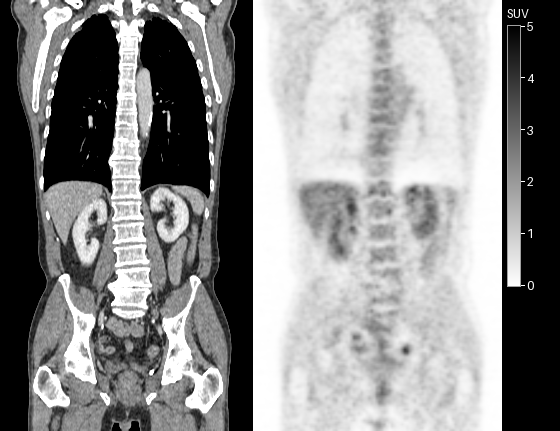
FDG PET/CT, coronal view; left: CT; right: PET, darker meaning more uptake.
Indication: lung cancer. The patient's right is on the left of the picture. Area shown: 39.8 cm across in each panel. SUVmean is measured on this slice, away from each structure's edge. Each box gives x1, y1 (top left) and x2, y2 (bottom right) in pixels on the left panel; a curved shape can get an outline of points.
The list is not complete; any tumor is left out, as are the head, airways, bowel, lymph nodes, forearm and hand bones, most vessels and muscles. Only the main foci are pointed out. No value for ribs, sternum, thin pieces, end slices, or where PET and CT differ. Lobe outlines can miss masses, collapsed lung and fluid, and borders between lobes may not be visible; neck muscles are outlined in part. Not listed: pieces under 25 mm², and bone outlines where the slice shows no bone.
The plane lies in the back part of the trunk.
[{"structure": "left kidney", "location": "x1=150 y1=187 x2=188 y2=241", "uptake": "SUVmean about 2.4"}, {"structure": "right kidney", "location": "x1=72 y1=199 x2=106 y2=263", "uptake": "SUVmean about 2.5"}, {"structure": "liver", "location": "x1=46 y1=182 x2=101 y2=243", "uptake": "SUVmean about 2.2"}, {"structure": "left lower lobe", "location": "x1=140 y1=79 x2=208 y2=194", "uptake": "SUVmean about 0.4"}, {"structure": "right lower lobe", "location": "x1=44 y1=71 x2=117 y2=188", "uptake": "SUVmean about 0.5"}, {"structure": "left upper lobe", "location": "x1=140 y1=19 x2=199 y2=81", "uptake": "SUVmean about 0.4"}, {"structure": "right upper lobe", "location": "x1=55 y1=15 x2=117 y2=89", "uptake": "SUVmean about 0.4"}, {"structure": "spleen", "location": "x1=173 y1=186 x2=203 y2=215", "uptake": "SUVmean about 1.3"}, {"structure": "aorta", "location": "x1=136 y1=69 x2=152 y2=136", "uptake": "SUVmean about 1.5"}, {"structure": "left gluteus medius", "location": "x1=192 y1=285 x2=224 y2=364", "uptake": "SUVmean about 0.8"}, {"structure": "right gluteus medius", "location": "x1=32 y1=283 x2=64 y2=368", "uptake": "SUVmean about 0.8"}, {"structure": "left gluteus minimus", "location": "outline 187,319 190,320 190,333 202,356 203,364 196,361 184,334 184,326", "uptake": "SUVmean about 0.9"}, {"structure": "right gluteus minimus", "location": "outline 67,315 71,317 73,322 73,333 70,342 64,353 61,354 59,361 46,364 56,353 62,342 65,328 67,327", "uptake": "SUVmean about 0.9"}, {"structure": "left psoas", "location": "outline 143,201 150,217 155,239 160,247 163,262 164,276 162,284 157,288 154,286 153,262 148,250 149,240 144,231", "uptake": "SUVmean about 0.8"}, {"structure": "left iliacus", "location": "x1=164 y1=285 x2=188 y2=314", "uptake": "SUVmean about 0.8"}, {"structure": "right psoas", "location": "x1=93 y1=221 x2=113 y2=289", "uptake": "SUVmean about 0.8"}, {"structure": "right iliopsoas", "location": "x1=70 y1=285 x2=95 y2=310", "uptake": "SUVmean about 0.9"}, {"structure": "left ilium and acetabulum", "location": "outline 192,275 196,275 200,279 200,284 183,326 183,334 190,350 191,359 180,365 180,378 163,383 162,377 169,346 165,322 176,317 189,303 193,289", "uptake": "SUVmean about 1.0"}, {"structure": "left inferior pubic (ischiopubic) ramus and ischium", "location": "x1=146 y1=392 x2=154 y2=404"}, {"structure": "right ilium and acetabulum", "location": "outline 62,274 67,275 68,295 73,306 80,313 87,315 91,319 91,329 87,335 87,348 91,358 94,381 78,378 76,376 76,362 69,359 64,353 73,336 74,322 64,299 62,287 57,280", "uptake": "SUVmean about 1.1"}, {"structure": "right inferior pubic (ischiopubic) ramus and ischium", "location": "x1=101 y1=394 x2=109 y2=404"}, {"structure": "sacrum", "location": "x1=113 y1=309 x2=143 y2=318", "uptake": "SUVmean about 1.7"}, {"structure": "left clavicle", "location": "x1=176 y1=0 x2=183 y2=1"}, {"structure": "right clavicle", "location": "x1=65 y1=0 x2=81 y2=8", "uptake": "SUVmean about 0.6"}, {"structure": "left femur", "location": "x1=178 y1=360 x2=222 y2=413", "uptake": "SUVmean about 0.6"}, {"structure": "right femur", "location": "x1=34 y1=365 x2=68 y2=408 and x1=64 y1=356 x2=78 y2=372", "uptake": "SUVmean about 0.5"}, {"structure": "right humerus", "location": "x1=39 y1=0 x2=48 y2=8"}, {"structure": "left scapula", "location": "outline 184,0 189,0 202,11 204,17 203,29 211,58 214,80 221,96 220,102 217,102 215,98 202,30 196,21 182,12 181,2 and x1=210 y1=0 x2=220 y2=5", "uptake": "SUVmean about 1.1"}, {"structure": "right scapula", "location": "outline 66,4 69,6 70,16 68,20 62,21 53,28 39,82 37,110 34,111 32,108 34,71 38,51 46,35 46,22 43,15 46,9 52,6 61,7 and x1=31 y1=0 x2=39 y2=1", "uptake": "SUVmean about 0.9"}, {"structure": "vertebrae (parts of 18 levels)", "location": "x1=114 y1=0 x2=121 y2=5 and x1=132 y1=0 x2=140 y2=3 and x1=107 y1=4 x2=121 y2=16 and x1=132 y1=4 x2=141 y2=14 and x1=118 y1=21 x2=139 y2=36 and x1=120 y1=37 x2=136 y2=51 and x1=118 y1=52 x2=136 y2=66 and x1=118 y1=67 x2=134 y2=81 and x1=118 y1=82 x2=133 y2=95 and x1=117 y1=97 x2=134 y2=110 and x1=115 y1=112 x2=136 y2=126 and x1=114 y1=127 x2=138 y2=141 and x1=109 y1=144 x2=139 y2=160 and x1=109 y1=161 x2=138 y2=177 and x1=111 y1=180 x2=140 y2=198 and x1=111 y1=201 x2=142 y2=220 and x1=112 y1=223 x2=145 y2=243 and x1=114 y1=245 x2=147 y2=265 and x1=108 y1=268 x2=150 y2=286 and x1=109 y1=289 x2=149 y2=308", "uptake": "SUVmean about 1.8"}, {"structure": "right ribs", "location": "x1=98 y1=4 x2=106 y2=12 and x1=72 y1=19 x2=82 y2=31 and x1=112 y1=21 x2=117 y2=27 and x1=117 y1=36 x2=118 y2=40 and x1=62 y1=39 x2=67 y2=48 and x1=54 y1=56 x2=59 y2=65 and x1=51 y1=71 x2=57 y2=81 and x1=48 y1=90 x2=53 y2=98 and x1=46 y1=107 x2=50 y2=117 and x1=44 y1=126 x2=48 y2=136 and x1=41 y1=148 x2=44 y2=160 and x1=40 y1=176 x2=43 y2=188 and x1=46 y1=210 x2=48 y2=216"}, {"structure": "left ribs", "location": "x1=147 y1=4 x2=157 y2=10 and x1=168 y1=17 x2=180 y2=27 and x1=139 y1=19 x2=143 y2=25 and x1=187 y1=41 x2=193 y2=51 and x1=196 y1=60 x2=202 y2=70 and x1=201 y1=77 x2=206 y2=89 and x1=204 y1=96 x2=210 y2=106 and x1=206 y1=112 x2=210 y2=123 and x1=207 y1=131 x2=212 y2=141 and x1=209 y1=152 x2=212 y2=164 and x1=210 y1=178 x2=213 y2=190 and x1=205 y1=208 x2=207 y2=216"}]